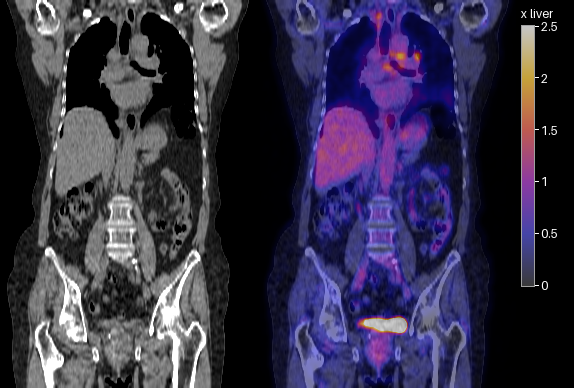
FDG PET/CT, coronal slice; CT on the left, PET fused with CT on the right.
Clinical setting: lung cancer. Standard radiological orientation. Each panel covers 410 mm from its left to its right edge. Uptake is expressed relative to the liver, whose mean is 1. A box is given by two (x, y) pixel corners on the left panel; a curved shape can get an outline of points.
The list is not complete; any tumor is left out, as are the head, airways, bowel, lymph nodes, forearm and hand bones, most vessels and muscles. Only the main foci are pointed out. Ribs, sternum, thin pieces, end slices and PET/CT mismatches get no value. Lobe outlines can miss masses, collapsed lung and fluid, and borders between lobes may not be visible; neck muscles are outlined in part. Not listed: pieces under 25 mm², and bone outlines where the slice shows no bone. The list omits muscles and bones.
The plane lies in the middle of the trunk.
| Structure | Location | Uptake |
|---|---|---|
| left adrenal | (139, 163)-(142, 174) | - |
| bladder | (126, 322)-(144, 331) | peak above the display maximum of 2.5 x liver |
| liver | (55, 106)-(114, 196) | mean uptake on this slice 1.1 times the whole liver's mean |
| lower lobe of the left lung | outline (177, 81) (178, 84) (186, 81) (183, 93) (180, 96) (175, 96) (174, 93) (171, 105) (163, 105) (162, 109) (157, 109) (142, 124) (140, 119) (153, 99) (154, 91) (164, 91) (165, 88) (173, 88) (174, 91) (177, 91) (178, 88) (175, 87) | about 0.6 x liver |
| lower lobe of the right lung | outline (108, 94) (112, 105) (115, 106) (115, 118) (112, 121) (117, 128) (117, 137) (113, 134) (110, 122) (101, 109) (94, 109) (93, 105) (79, 105) (79, 103) (85, 103) (86, 100) (103, 100) | - |
| middle lobe of the right lung | (66, 75)-(108, 109) | about 0.3 x liver |
| upper lobe of the left lung | (142, 13)-(193, 105) | about 0.3 x liver |
| upper lobe of the right lung | (67, 19)-(115, 80) | about 0.3 x liver |
| pancreas | (143, 150)-(158, 165) | about 0.4 x liver |
| stomach with its contents | (137, 122)-(167, 152) | about 0.8 x liver |
| left atrium | (112, 81)-(144, 105) | about 0.8 x liver |
| aorta | (119, 135)-(134, 190) and (132, 34)-(148, 49) | about 0.9 x liver |
| left iliac artery | (131, 260)-(137, 265) | - |
| left iliac vein | (143, 285)-(150, 299) and (123, 260)-(133, 268) | - |
| right iliac vein | outline (105, 253) (107, 253) (107, 265) (97, 287) (91, 290) (93, 278) (95, 277) (100, 260) (105, 256) | - |
| IVC | (102, 141)-(115, 180) and (116, 116)-(123, 127) | - |
| pulmonary artery | (103, 66)-(123, 80) and (140, 56)-(155, 68) | about 0.8 x liver |
On PET there is increased uptake at (102, 316)-(146, 331), in or next to the bladder (peak above the display maximum of 2.5 x liver).
A focus of increased uptake lies in the chest, near the midline, next to the pulmonary artery and the aorta, at (130, 53)-(145, 58); up to 2.0 x liver. Focal uptake in the chest, left of the midline, next to the upper lobe of the left lung, at (154, 53)-(159, 58): up to 1.9 x liver. A focus of increased uptake lies in the chest, near the midline, next to the pulmonary artery, at (124, 63)-(130, 68); up to 1.6 x liver. There is a focus of increased uptake in the lower neck or upper chest, right of the midline (up to 1.5 x liver), at (116, 13)-(120, 18).